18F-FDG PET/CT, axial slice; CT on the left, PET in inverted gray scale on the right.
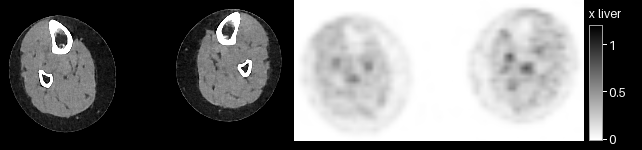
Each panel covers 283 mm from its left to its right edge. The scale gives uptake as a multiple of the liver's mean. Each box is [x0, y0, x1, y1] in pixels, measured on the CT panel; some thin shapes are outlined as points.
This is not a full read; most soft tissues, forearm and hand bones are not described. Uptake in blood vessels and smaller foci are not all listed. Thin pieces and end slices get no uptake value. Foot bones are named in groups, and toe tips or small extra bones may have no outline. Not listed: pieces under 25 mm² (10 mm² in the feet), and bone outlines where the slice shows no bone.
Lower legs.
Structures:
Left fibula: [238, 59, 252, 76]
Right fibula: [38, 69, 53, 87]
Left tibia: [216, 11, 240, 45]; mean uptake 0.1 times the liver's
Right tibia: [49, 19, 73, 53]; mean uptake 0.1 times the liver's